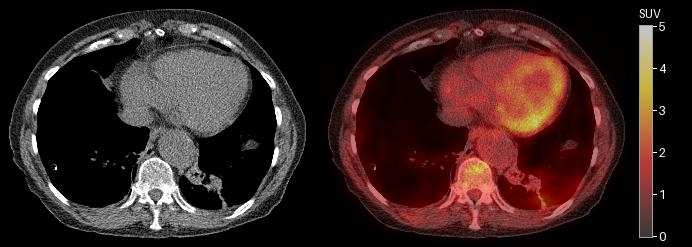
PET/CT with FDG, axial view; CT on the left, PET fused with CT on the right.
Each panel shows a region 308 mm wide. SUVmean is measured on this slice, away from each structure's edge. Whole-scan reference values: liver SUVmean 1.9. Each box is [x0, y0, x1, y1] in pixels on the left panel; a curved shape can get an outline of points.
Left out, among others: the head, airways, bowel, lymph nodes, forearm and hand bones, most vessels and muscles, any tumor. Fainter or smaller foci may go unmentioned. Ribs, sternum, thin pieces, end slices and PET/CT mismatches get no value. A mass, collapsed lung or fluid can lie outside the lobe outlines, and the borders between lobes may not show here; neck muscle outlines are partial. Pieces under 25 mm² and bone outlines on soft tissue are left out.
Chest.
The left lower lobe is at [198, 125, 273, 205] and [180, 177, 221, 208], SUVmean about 0.9, below the liver. The right lower lobe is at [37, 100, 147, 207], SUVmean about 0.5, well below the liver. Right middle lobe, [37, 39, 137, 119], SUVmean about 0.3, well below the liver. Left upper lobe [232, 66, 276, 133]: SUVmean about 0.4, well below the liver. Myocardium outline 220,56 234,57 244,63 248,72 247,95 227,125 213,133 198,133 172,118 169,103 200,66: SUVmean about 2.4, above the liver. Right atrium, [120, 68, 161, 118], SUVmean about 1.5, below the liver. The left ventricle is at [180, 63, 241, 124], SUVmean about 2.2, above the liver. Right ventricle, [142, 48, 219, 105], SUVmean about 1.4, below the liver. Aorta [158, 131, 196, 167]: SUVmean about 1.4, below the liver. Inferior vena cava at [120, 106, 151, 125]. Left deep back muscles, [162, 209, 211, 227], SUVmean about 1.0. The right deep back muscles are at [103, 209, 151, 224], SUVmean about 1.0. Vertebrae (parts of two levels), [137, 157, 173, 207] and [151, 211, 159, 228], SUVmean about 2.5. The right ribs are at [46, 66, 57, 78] and [34, 99, 39, 111] and [32, 134, 36, 152] and [48, 182, 67, 204] and [121, 187, 138, 207]. Left ribs: [262, 71, 273, 85] and [275, 106, 281, 122] and [272, 146, 278, 164] and [172, 186, 195, 212] and [231, 199, 253, 216].